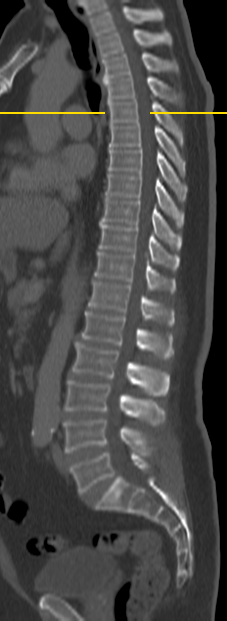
The yellow line on this side view shows where the following axial slice lies.
The slice is at T5.
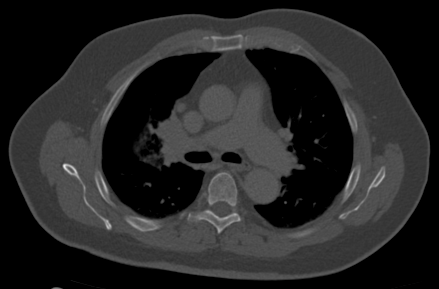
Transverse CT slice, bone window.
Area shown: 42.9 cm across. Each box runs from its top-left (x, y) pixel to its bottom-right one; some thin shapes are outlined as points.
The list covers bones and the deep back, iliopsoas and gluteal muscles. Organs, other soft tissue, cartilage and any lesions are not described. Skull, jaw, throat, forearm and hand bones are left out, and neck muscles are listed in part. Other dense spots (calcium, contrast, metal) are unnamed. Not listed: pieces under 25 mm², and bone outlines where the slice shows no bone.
T5 vertebra: (208, 173) to (236, 205) and (188, 210) to (240, 232). Left 4th rib: (345, 102) to (356, 132). Left 5th rib: (341, 165) to (359, 202). The left 6th rib is at (295, 231) to (310, 235). Right 3rd rib: (101, 77) to (133, 125). The right 4th rib is at (95, 171) to (114, 205). Right 5th rib: (126, 216) to (160, 230). Sternum at (211, 35) to (243, 50). Left scapula at (339, 167) to (385, 218). The right scapula is at outline (65, 163) (76, 169) (85, 187) (86, 200) (101, 216) (108, 220) (111, 226) (109, 229) (86, 204) (81, 183) (63, 168). Left deep back muscles: (223, 225) to (260, 249). Right deep back muscles at (180, 223) to (214, 246).